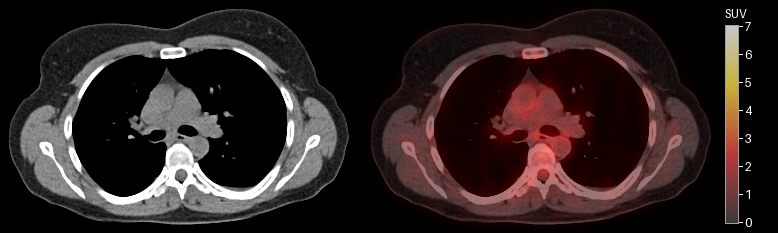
PET/CT with FDG, axial slice; CT on the left, PET fused with CT on the right.
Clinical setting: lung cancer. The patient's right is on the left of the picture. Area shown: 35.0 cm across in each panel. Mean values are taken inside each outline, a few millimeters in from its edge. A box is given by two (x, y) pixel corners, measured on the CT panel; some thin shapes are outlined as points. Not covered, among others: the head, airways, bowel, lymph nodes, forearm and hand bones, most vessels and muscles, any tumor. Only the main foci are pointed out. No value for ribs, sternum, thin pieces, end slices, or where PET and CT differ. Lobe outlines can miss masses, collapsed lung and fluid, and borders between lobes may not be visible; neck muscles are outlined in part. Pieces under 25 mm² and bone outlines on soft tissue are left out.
Thoracic level.
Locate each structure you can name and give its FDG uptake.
Anatomy and uptake:
Left lower lobe: (200, 132)-(285, 187); SUVmean 0.5
Right lower lobe: (140, 143)-(165, 190)
Left upper lobe: (167, 51)-(286, 134); SUVmean 0.5
Right upper lobe: (72, 55)-(165, 194); SUVmean 0.4
Aorta: (150, 86)-(172, 110) and (189, 135)-(209, 157); SUVmean 1.7
Pulmonary artery: outline (181, 88) (191, 89) (199, 113) (219, 126) (219, 136) (203, 133) (186, 121) (169, 128) (149, 128) (169, 113); SUVmean 1.6
Left deep back muscles: (186, 188)-(214, 205); SUVmean 0.8
Right deep back muscles: (150, 189)-(179, 207); SUVmean 0.9
Left scapula: outline (314, 135) (319, 137) (317, 144) (305, 153) (292, 175) (276, 188) (279, 181) (289, 174) (301, 159) (308, 139)
Right scapula: outline (41, 142) (48, 142) (51, 145) (54, 158) (67, 178) (79, 188) (83, 196) (70, 186) (54, 160) (42, 151)
Sternum: (160, 47)-(185, 58)
Vertebrae (parts of two levels): (166, 145)-(192, 162) and outline (175, 166) (189, 166) (195, 181) (205, 186) (208, 191) (201, 190) (194, 182) (184, 185) (189, 174) (183, 167) (176, 168) (172, 175) (179, 185) (166, 184) (170, 177) (170, 168) and (155, 186)-(163, 194) and (178, 188)-(185, 198)
Right ribs: (78, 68)-(102, 97) and (64, 117)-(71, 139) and (70, 148)-(80, 171) and outline (164, 168) (167, 172) (165, 179) (146, 198) (120, 204) (109, 201) (101, 193) (106, 192) (116, 197) (139, 194) (159, 177)
Left ribs: (235, 49)-(265, 70) and (281, 88)-(292, 110) and (287, 122)-(292, 145) and outline (196, 165) (210, 181) (232, 192) (249, 191) (273, 169) (277, 168) (277, 171) (271, 182) (252, 198) (229, 198) (212, 192) (201, 182) (194, 173)